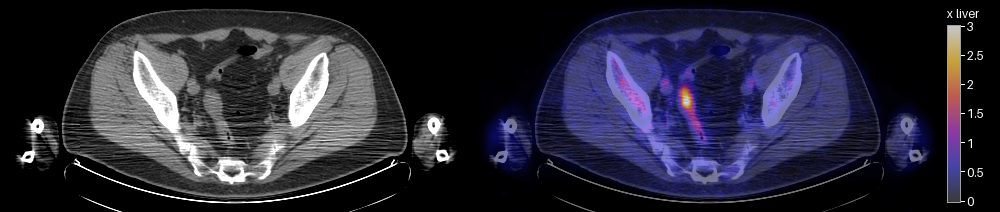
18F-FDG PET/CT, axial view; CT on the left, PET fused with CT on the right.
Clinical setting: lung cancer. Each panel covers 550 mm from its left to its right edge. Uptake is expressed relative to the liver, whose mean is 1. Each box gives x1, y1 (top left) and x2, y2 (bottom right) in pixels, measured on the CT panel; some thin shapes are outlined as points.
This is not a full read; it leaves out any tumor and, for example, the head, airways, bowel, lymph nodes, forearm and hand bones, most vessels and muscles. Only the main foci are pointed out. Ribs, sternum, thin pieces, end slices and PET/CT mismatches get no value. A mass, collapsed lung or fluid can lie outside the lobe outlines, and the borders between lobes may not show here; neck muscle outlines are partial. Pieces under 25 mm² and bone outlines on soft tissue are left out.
Pelvic level.
Anatomy and uptake:
- Left external iliac artery: x1=273 y1=76 x2=279 y2=83
- Right external iliac artery: x1=188 y1=77 x2=198 y2=85
- Left external iliac vein: x1=267 y1=82 x2=279 y2=95
- Right external iliac vein: x1=188 y1=84 x2=198 y2=94
- Left gluteus maximus: outline 368,116 369,128 357,140 317,156 285,174 273,174 276,165 316,133; mean uptake 0.3 times the liver's
- Right gluteus maximus: outline 96,110 128,121 172,150 187,163 193,175 183,176 104,135 93,121 93,112; mean uptake 0.4 times the liver's
- Left gluteus medius: x1=313 y1=53 x2=372 y2=128; mean uptake 0.3 times the liver's
- Right gluteus medius: outline 106,54 113,57 113,75 118,91 132,109 155,130 149,129 136,116 111,115 95,107 92,97 94,73 98,61; mean uptake 0.4 times the liver's
- Left gluteus minimus: x1=317 y1=53 x2=346 y2=111; mean uptake 0.3 times the liver's
- Right gluteus minimus: outline 119,48 127,54 130,76 151,108 152,117 132,103 120,87 116,74 116,53; mean uptake 0.4 times the liver's
- Left iliopsoas: x1=279 y1=38 x2=327 y2=87; mean uptake 0.4 times the liver's
- Right iliopsoas: x1=138 y1=41 x2=187 y2=90; mean uptake 0.5 times the liver's
- Left ilium: x1=289 y1=53 x2=328 y2=126; mean uptake 0.6 times the liver's
- Right ilium: outline 135,51 147,59 159,80 174,96 178,134 183,142 189,144 189,150 180,150 173,134 139,92 133,76; mean uptake 0.8 times the liver's
- Sacrum: outline 192,146 198,159 209,168 217,167 222,159 241,161 251,168 267,158 271,149 274,149 274,153 269,173 263,178 248,174 243,181 230,182 221,180 214,172 196,174 189,159; mean uptake 0.5 times the liver's
There is increased uptake outside the named organs at x1=209 y1=89 x2=217 y2=107 (peak above 3 times the liver's mean, the top of the scale).